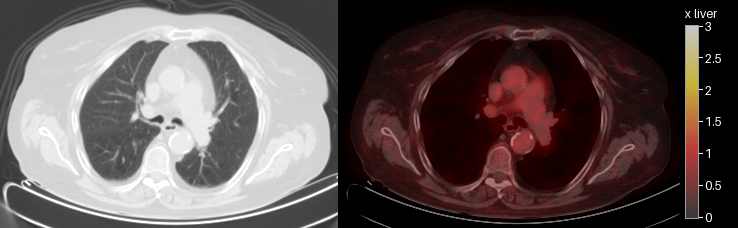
PET/CT with FDG, transverse slice (lung window); CT on the left, PET fused with CT on the right.
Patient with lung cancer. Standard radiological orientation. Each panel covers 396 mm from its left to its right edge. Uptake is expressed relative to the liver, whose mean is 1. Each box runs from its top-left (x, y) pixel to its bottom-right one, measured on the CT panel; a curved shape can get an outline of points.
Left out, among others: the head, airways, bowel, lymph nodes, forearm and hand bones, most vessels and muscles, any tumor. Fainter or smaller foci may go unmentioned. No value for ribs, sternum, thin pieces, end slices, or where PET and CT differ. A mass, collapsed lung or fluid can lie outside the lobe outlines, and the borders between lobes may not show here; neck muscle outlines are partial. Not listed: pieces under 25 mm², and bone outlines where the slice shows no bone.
Chest.
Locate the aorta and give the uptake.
At (159, 67) to (184, 93) and (168, 129) to (193, 153); about 0.8 x liver.
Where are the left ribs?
At (230, 48) to (242, 66) and (251, 81) to (260, 96) and (259, 110) to (264, 134) and outline (250, 158) (249, 164) (239, 179) (227, 190) (218, 193) (225, 188) (227, 183) (239, 171) (246, 160) and (169, 175) to (177, 188).
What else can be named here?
Upper lobe of the left lung: (187, 41) to (258, 145); about 0.2 x liver
Left paraspinal muscles: (161, 188) to (186, 204); about 0.4 x liver
Lower lobe of the right lung: (82, 126) to (160, 181); about 0.2 x liver
Vertebrae (parts of two levels): (144, 147) to (168, 173) and (145, 178) to (151, 181) and (143, 180) to (168, 191); about 0.5 x liver
Sternum: (169, 29) to (194, 39)
Right paraspinal muscles: (127, 186) to (152, 200); about 0.3 x liver
Right ribs: (101, 53) to (119, 70) and (76, 86) to (86, 100) and (72, 113) to (76, 132) and (77, 150) to (90, 174) and (115, 171) to (144, 191)
Right scapula: (39, 127) to (76, 172)
Left scapula: (247, 144) to (291, 182)
Upper lobe of the right lung: (80, 40) to (167, 134); about 0.2 x liver
Pulmonary artery: (172, 81) to (207, 141); about 0.7 x liver
Lower lobe of the left lung: (176, 138) to (249, 189); about 0.2 x liver